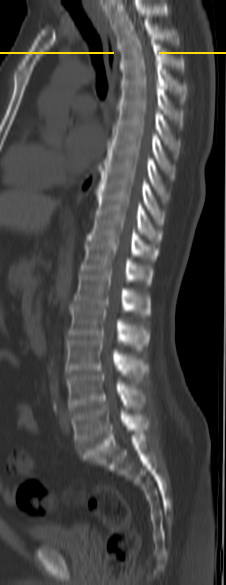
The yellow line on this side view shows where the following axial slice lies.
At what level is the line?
Level: T3.
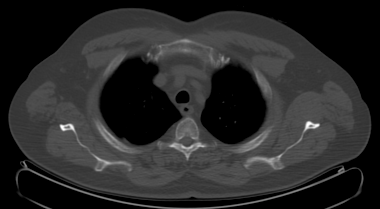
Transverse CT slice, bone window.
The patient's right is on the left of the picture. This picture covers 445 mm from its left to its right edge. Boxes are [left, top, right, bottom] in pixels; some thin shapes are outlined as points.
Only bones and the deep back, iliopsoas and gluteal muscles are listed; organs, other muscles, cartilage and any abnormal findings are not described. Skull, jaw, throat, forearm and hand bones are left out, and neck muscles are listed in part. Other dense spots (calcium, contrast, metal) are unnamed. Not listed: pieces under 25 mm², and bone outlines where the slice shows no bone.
T3 vertebra at outline 185,118 191,118 195,122 197,140 209,145 194,149 187,158 174,147 161,148 161,144 175,140 177,125. Left 2nd rib: [254, 69, 271, 98]. Left 3rd rib: outline 268,129 269,131 266,136 256,146 242,152 233,151 255,139. Right 2nd rib at [104, 55, 123, 77]. Right 3rd rib: outline 97,121 117,141 137,152 122,151 112,145 98,129. The sternum is at [162, 38, 208, 57]. The left scapula is at outline 307,121 319,125 307,129 301,139 282,155 281,168 275,169 259,160 245,166 251,157 271,157 283,152 299,139. Right scapula: outline 67,123 74,126 80,142 95,155 108,160 124,160 130,164 130,168 124,164 109,164 101,170 96,170 95,158 78,142 75,134 71,130 64,131 60,128 60,124. The left deep back muscles are at [192, 149, 218, 168]. Right deep back muscles at [154, 149, 183, 169].